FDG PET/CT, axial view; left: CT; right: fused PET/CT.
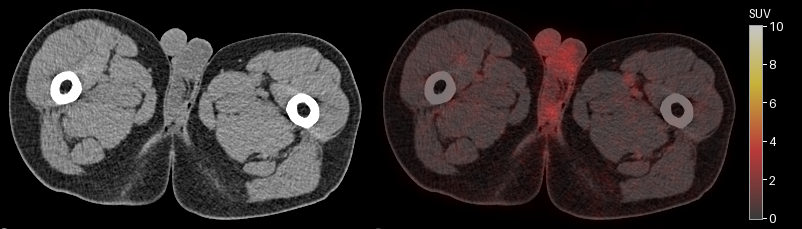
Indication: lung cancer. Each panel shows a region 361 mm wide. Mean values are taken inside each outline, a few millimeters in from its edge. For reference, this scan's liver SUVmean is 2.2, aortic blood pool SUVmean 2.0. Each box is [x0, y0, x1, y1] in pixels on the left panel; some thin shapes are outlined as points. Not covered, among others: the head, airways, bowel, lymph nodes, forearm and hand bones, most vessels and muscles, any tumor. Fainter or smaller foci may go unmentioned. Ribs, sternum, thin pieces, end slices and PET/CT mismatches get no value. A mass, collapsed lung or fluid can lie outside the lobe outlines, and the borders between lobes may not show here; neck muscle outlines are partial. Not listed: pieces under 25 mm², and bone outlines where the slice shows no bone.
Level of the upper thighs, below the pelvic bones.
On this slice:
- Left gluteus maximus: [253, 141, 318, 197]; SUVmean about 0.5
- Right gluteus maximus: [48, 126, 60, 152]
- Left femur: [286, 93, 318, 127]; SUVmean about 0.4
- Right femur: [50, 71, 81, 103]; SUVmean about 0.3